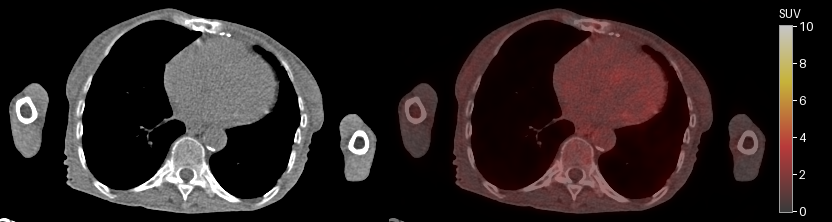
PET/CT with FDG, axial slice; left: CT; right: fused PET/CT.
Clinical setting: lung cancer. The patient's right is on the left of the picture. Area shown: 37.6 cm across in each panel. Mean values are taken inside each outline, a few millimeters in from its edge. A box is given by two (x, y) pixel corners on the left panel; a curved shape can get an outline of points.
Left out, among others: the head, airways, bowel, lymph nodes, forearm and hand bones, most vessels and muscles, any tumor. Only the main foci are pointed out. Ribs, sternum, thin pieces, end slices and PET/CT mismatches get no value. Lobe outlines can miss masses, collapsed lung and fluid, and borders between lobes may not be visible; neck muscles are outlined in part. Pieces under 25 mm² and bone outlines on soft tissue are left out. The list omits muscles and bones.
Chest.
[{"structure": "left lower lobe", "location": "(209, 122)-(293, 198)", "uptake": "SUVmean about 0.7"}, {"structure": "right lower lobe", "location": "(83, 106)-(184, 188)", "uptake": "SUVmean about 0.5"}, {"structure": "right middle lobe", "location": "(83, 22)-(199, 127)", "uptake": "SUVmean about 0.3"}, {"structure": "left upper lobe", "location": "outline (256, 46) (278, 60) (292, 83) (299, 112) (293, 138) (269, 130) (259, 122) (276, 105) (280, 79) (273, 63) (257, 51)", "uptake": "SUVmean about 0.7"}, {"structure": "myocardium", "location": "outline (249, 59) (261, 60) (272, 71) (276, 83) (275, 101) (262, 118) (250, 124) (236, 124) (234, 117) (250, 116) (266, 101) (269, 83) (265, 71) (258, 65) (251, 65) (235, 75) (211, 76) (220, 68)", "uptake": "SUVmean about 1.9"}, {"structure": "left atrium", "location": "(177, 92)-(232, 122)", "uptake": "SUVmean about 1.4"}, {"structure": "right atrium", "location": "(162, 49)-(205, 102)", "uptake": "SUVmean about 1.5"}, {"structure": "left ventricle", "location": "(209, 66)-(268, 116)", "uptake": "SUVmean about 1.7"}, {"structure": "right ventricle", "location": "(191, 39)-(255, 76)", "uptake": "SUVmean about 1.4"}, {"structure": "aorta", "location": "(203, 128)-(227, 151)", "uptake": "SUVmean about 1.5"}]